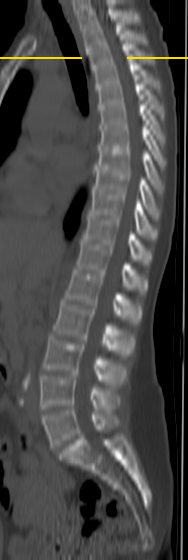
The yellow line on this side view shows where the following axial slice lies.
The line runs through the body of T3.
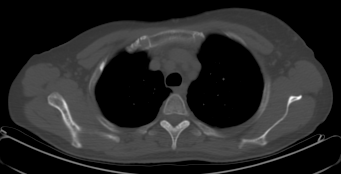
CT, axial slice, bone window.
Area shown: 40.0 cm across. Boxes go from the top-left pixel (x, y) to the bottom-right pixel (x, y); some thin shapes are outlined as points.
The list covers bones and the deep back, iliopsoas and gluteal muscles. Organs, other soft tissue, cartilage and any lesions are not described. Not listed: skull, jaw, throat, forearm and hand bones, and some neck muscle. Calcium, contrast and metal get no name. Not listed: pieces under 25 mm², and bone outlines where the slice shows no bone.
[{"structure": "T3", "location": "(163, 94) to (186, 114) and outline (162, 121) (172, 127) (189, 123) (178, 134) (174, 148) (172, 148) (170, 134) (160, 124)"}, {"structure": "part of T4", "location": "(193, 129) to (200, 135)"}, {"structure": "left rib 2", "location": "(227, 29) to (245, 44)"}, {"structure": "left rib 3", "location": "(257, 83) to (269, 117)"}, {"structure": "left rib 4", "location": "(197, 123) to (216, 135)"}, {"structure": "right rib 2", "location": "(89, 60) to (105, 89)"}, {"structure": "right rib 3", "location": "(99, 117) to (117, 131)"}, {"structure": "sternum", "location": "(148, 29) to (195, 47)"}, {"structure": "left scapula", "location": "outline (291, 95) (300, 95) (301, 97) (288, 106) (284, 117) (270, 129) (266, 136) (266, 143) (245, 142) (240, 144) (244, 138) (249, 139) (261, 135) (276, 122) (285, 112) (287, 100)"}, {"structure": "right scapula", "location": "outline (53, 92) (59, 92) (63, 96) (73, 117) (84, 127) (109, 131) (117, 139) (80, 132) (80, 146) (73, 145) (60, 112) (48, 103) (47, 98)"}, {"structure": "left paraspinal muscles", "location": "(179, 131) to (202, 147)"}, {"structure": "right paraspinal muscles", "location": "(146, 130) to (170, 147)"}]